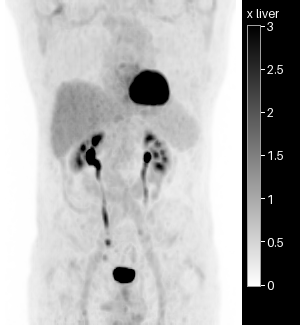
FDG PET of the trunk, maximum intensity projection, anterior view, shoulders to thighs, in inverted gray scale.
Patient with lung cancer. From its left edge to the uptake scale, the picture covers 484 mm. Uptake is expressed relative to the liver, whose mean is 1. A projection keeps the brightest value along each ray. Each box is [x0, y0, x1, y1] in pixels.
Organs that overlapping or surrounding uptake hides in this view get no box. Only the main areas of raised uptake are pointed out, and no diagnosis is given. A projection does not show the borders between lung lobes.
Heart [100, 62, 170, 108]: peak above 3 times the liver's mean, the top of the scale. Liver, [49, 79, 144, 160], projected value about 1.1 x the liver's mean. The spleen is at [140, 92, 197, 150], projected value about 0.7 x the liver's mean. Left kidney [137, 124, 171, 178]: peak above 3 times the liver's mean, the top of the scale. Right kidney, [65, 129, 107, 173], peak above 3 times the liver's mean, the top of the scale. The urinary bladder is at [110, 267, 136, 285], peak above 3 times the liver's mean, the top of the scale.
Further areas of uptake project over the abdomen or pelvis at [102, 212, 108, 225]; peak uptake 2.9 times the liver's mean.